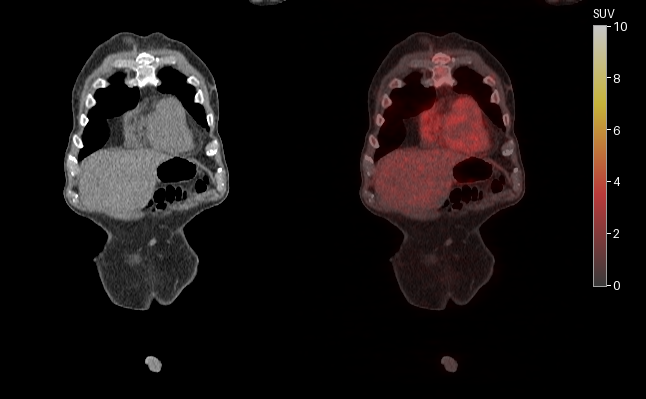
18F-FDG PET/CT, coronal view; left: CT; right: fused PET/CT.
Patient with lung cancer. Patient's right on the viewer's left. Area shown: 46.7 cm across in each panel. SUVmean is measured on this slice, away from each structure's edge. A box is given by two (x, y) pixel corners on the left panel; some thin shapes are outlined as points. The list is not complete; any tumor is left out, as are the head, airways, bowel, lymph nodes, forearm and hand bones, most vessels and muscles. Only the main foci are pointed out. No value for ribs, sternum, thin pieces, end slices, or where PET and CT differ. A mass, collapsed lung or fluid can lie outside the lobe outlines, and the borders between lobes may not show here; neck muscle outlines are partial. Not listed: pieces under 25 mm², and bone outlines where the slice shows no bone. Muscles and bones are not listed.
The plane lies in the front part of the trunk.
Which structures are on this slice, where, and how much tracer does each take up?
| Structure | Location | Uptake |
|---|---|---|
| liver | (78, 150)-(171, 211) | SUVmean 1.6 |
| right middle lobe | outline (122, 107) (126, 110) (105, 120) (107, 134) (104, 143) (96, 149) (92, 149) (89, 153) (78, 156) (83, 147) (82, 139) (89, 121) (88, 116) (90, 118) (99, 116) (103, 112) (121, 109) | SUVmean 0.5, well below the liver |
| left upper lobe | outline (162, 69) (177, 71) (185, 77) (185, 83) (192, 86) (194, 94) (192, 102) (202, 107) (207, 128) (198, 123) (184, 108) (178, 96) (174, 93) (167, 93) (166, 91) (162, 93) (159, 91) (158, 86) (162, 83) (159, 73) | SUVmean 0.5, well below the liver |
| right upper lobe | (88, 73)-(138, 117) | SUVmean 0.5, well below the liver |
| stomach | (155, 155)-(198, 181) | SUVmean 0.5, well below the liver |
| right atrium | (125, 114)-(131, 134) | - |
| right ventricle | (144, 99)-(191, 147) | SUVmean 2.4, above the liver |